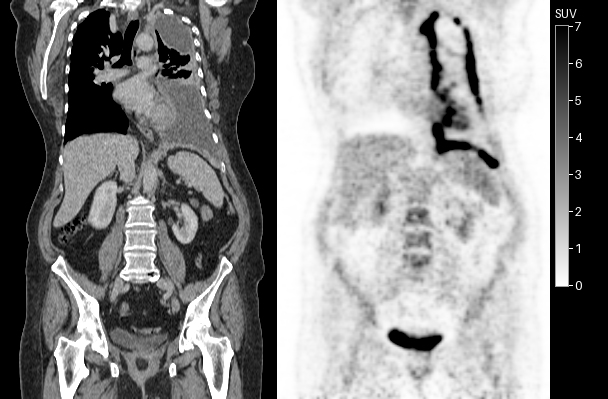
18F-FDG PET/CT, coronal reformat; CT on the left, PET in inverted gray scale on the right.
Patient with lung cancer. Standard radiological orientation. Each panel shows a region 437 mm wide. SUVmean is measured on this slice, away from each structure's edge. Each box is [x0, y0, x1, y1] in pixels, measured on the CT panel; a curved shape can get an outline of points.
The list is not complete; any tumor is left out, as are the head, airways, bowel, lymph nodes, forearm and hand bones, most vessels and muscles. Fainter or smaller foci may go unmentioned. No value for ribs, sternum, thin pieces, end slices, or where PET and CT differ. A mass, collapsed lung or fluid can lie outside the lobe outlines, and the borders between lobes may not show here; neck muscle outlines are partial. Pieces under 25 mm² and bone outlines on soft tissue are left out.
The plane lies in the middle of the trunk.
| Structure | Location | Uptake |
|---|---|---|
| left adrenal gland | [161, 176, 167, 184] | - |
| urinary bladder | [110, 328, 165, 349] | peak over SUV 7, where the scale ends |
| left kidney | [171, 204, 196, 243] | SUVmean about 2.6 |
| right kidney | [89, 182, 116, 228] | SUVmean about 2.7 |
| liver | [52, 133, 121, 228] and [132, 140, 137, 158] | SUVmean about 2.1 |
| right lower lobe | [65, 86, 126, 141] | SUVmean about 0.5 |
| right middle lobe | [68, 79, 104, 91] | - |
| left upper lobe | [161, 45, 188, 78] | - |
| right upper lobe | [68, 9, 121, 81] | SUVmean about 0.6 |
| spleen | [168, 152, 223, 207] | SUVmean about 2.8 |
| myocardium | [152, 101, 171, 125] | peak over SUV 7, where the scale ends |
| left atrium | [115, 79, 153, 113] | SUVmean about 1.7 |
| aorta | [142, 165, 156, 192] and [136, 34, 153, 50] | SUVmean about 2.0 |
| left iliac artery | [166, 277, 173, 287] | - |
| left iliac vein | [171, 296, 179, 312] and [157, 277, 167, 287] | SUVmean about 1.4 |
| right iliac vein | [110, 275, 123, 301] | SUVmean about 1.9 |
| inferior vena cava | [117, 135, 134, 183] | SUVmean about 1.9 |
| portal and splenic vein | [187, 184, 190, 186] | - |
| pulmonary artery | [102, 69, 126, 80] and [136, 56, 151, 70] | SUVmean about 1.4 |
| left gluteus medius | [222, 273, 242, 331] | SUVmean about 1.1 |
| right gluteus medius | [42, 275, 65, 340] | SUVmean about 1.1 |
| left gluteus minimus | [210, 287, 222, 332] | SUVmean about 1.1 |
| right gluteus minimus | [60, 281, 78, 332] | SUVmean about 1.0 |
| left iliopsoas | outline 160,221 165,227 168,239 175,245 181,255 182,265 184,266 183,287 199,279 204,279 218,266 215,280 192,301 183,301 178,288 160,259 158,243 | SUVmean about 1.3 |
| right iliopsoas | outline 120,208 123,214 120,259 111,278 104,283 104,289 100,297 93,297 77,284 72,278 71,272 83,275 96,285 103,282 99,257 102,245 112,229 115,215 | SUVmean about 1.2 |
| left ilium and acetabulum | outline 222,257 225,257 230,262 231,269 221,279 210,302 209,310 207,311 209,327 206,329 204,327 191,329 188,333 188,338 192,341 192,347 185,349 181,353 179,351 179,337 188,305 191,300 201,294 217,278 | SUVmean about 2.1 |
| left ischium | [168, 362, 176, 376] | - |
| right ilium and acetabulum | outline 58,255 61,255 66,271 76,284 97,302 98,319 106,341 106,357 91,347 92,332 82,332 77,329 79,309 76,298 62,277 51,269 | SUVmean about 2.1 |
| right ischium | [110, 363, 118, 376] | - |
| sacrum | [124, 275, 155, 282] | - |
| right clavicle | [77, 0, 82, 3] | - |
| left femur | [186, 322, 232, 398] | SUVmean about 1.5 |
| right femur | [54, 328, 96, 398] | SUVmean about 1.5 |
| left humerus | [205, 0, 226, 6] | SUVmean about 1.6 |
| right scapula | outline 53,0 76,0 77,3 75,8 66,10 56,24 45,66 44,98 40,89 40,73 44,52 54,27 54,11 51,8 | SUVmean about 1.8 |
| vertebrae (parts of six levels) | [124, 0, 140, 3] and [125, 4, 135, 10] and [129, 197, 148, 203] and [125, 206, 155, 226] and [123, 230, 156, 250] and [121, 253, 158, 272] | SUVmean about 3.4 |
| right ribs | [100, 0, 111, 5] and [79, 11, 87, 20] and [71, 22, 75, 29] and [68, 34, 71, 40] and [67, 47, 70, 55] and [65, 66, 68, 74] and [65, 84, 67, 93] and [65, 103, 67, 111] and [62, 126, 64, 134] and [58, 155, 62, 164] and [60, 185, 62, 190] | - |
| left ribs | [164, 9, 172, 14] and [182, 19, 189, 23] and [192, 26, 198, 35] and [195, 39, 198, 46] and [196, 54, 199, 61] and [197, 69, 203, 78] and [201, 86, 205, 96] and [205, 111, 210, 119] and [213, 135, 217, 143] and [222, 163, 224, 171] | - |
Increased uptake in or close to the right kidney lies at [102, 202, 106, 213]; peak SUV 5.3 in this picture.
An area of increased uptake lies in the chest, left of the midline, next to the left upper lobe, covering [185, 26, 206, 115]; peak over SUV 7, where the scale ends. An area of increased uptake lies in the chest, left of the midline, next to the left upper lobe and the aorta, covering [140, 9, 178, 93]; peak over SUV 7, where the scale ends. A focus of increased uptake lies in the lower neck or upper chest, left of the midline, next to a left rib, at [175, 17, 184, 25]; peak over SUV 7, where the scale ends. Focal uptake in the chest, left of the midline, at [177, 105, 192, 128]: peak SUV 5.9 in this picture. A focus of increased uptake lies in the lower neck or upper chest, near the midline, next to the spine, at [127, 9, 132, 16]; peak SUV 3.4 in this picture.
There is increased uptake at [155, 133, 221, 168] (peak over SUV 7, where the scale ends).